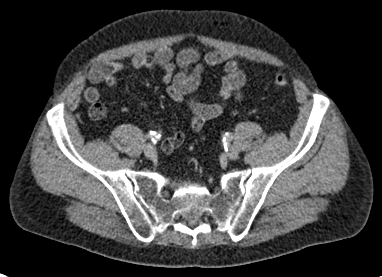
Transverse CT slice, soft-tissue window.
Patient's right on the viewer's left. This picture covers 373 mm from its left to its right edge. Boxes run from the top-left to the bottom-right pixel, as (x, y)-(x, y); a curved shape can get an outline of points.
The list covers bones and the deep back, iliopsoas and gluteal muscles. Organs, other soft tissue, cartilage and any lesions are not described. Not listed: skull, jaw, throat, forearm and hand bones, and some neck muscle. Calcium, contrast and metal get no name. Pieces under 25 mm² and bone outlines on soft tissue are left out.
Pelvic level.
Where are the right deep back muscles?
At (159, 230)-(189, 246).
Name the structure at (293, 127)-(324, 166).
Left gluteus minimus.
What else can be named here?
Sacrum: (128, 172)-(246, 231) and (174, 222)-(210, 245)
Left gluteus medius: (267, 122)-(346, 205)
Left iliopsoas: (233, 102)-(312, 165)
Right gluteus maximus: (63, 202)-(130, 242)
Right gluteus minimus: (56, 149)-(62, 157)
Left gluteus maximus: (248, 198)-(326, 242)
Right gluteus medius: (31, 144)-(113, 208)
Right ilium: outline (59, 102) (62, 102) (65, 128) (76, 151) (100, 169) (129, 172) (126, 177) (133, 195) (153, 227) (153, 237) (149, 242) (134, 234) (111, 190) (60, 149) (46, 117)
Left deep back muscles: (202, 235)-(222, 245)
Right iliopsoas: (68, 121)-(144, 168)
Left ilium: outline (314, 95) (329, 99) (329, 105) (321, 116) (312, 145) (276, 175) (249, 228) (241, 238) (233, 240) (228, 229) (242, 206) (245, 186) (250, 178) (247, 173) (257, 167) (273, 166) (296, 148) (310, 125)